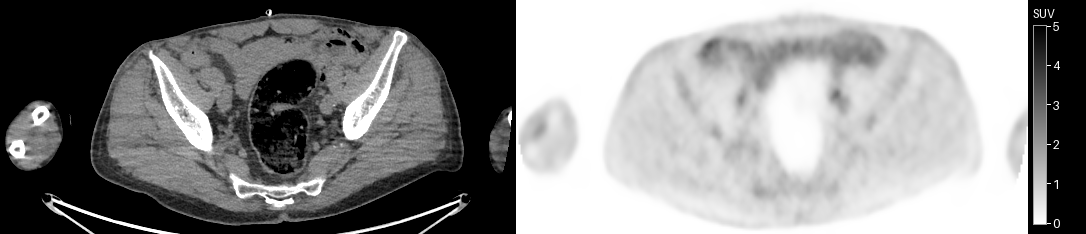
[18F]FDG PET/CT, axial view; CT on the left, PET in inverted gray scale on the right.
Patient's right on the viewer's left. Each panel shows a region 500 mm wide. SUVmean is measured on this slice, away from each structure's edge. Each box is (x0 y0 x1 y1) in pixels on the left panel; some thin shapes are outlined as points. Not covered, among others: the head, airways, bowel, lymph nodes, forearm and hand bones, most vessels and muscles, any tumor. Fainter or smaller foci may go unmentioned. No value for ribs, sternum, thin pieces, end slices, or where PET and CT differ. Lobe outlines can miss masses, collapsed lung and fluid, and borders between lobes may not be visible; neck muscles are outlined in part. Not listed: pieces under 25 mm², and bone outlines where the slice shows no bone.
The slice passes through the pelvis.
Outlined structures:
- Left external iliac artery: (325 94 334 101)
- Right iliac artery: (224 85 230 92)
- Left external iliac vein: (320 98 334 113)
- Right iliac vein: (217 91 230 110)
- Left gluteus maximus: outline 433,128 441,134 441,146 431,158 378,177 335,202 322,200 323,189 363,156 415,132; mean SUV 0.8
- Right gluteus maximus: (111 139 236 208); mean SUV 0.8
- Left gluteus medius: (369 57 439 145); mean SUV 0.8
- Right gluteus medius: (111 73 158 144); mean SUV 0.8
- Left gluteus minimus: outline 403,48 408,48 416,56 406,88 388,119 377,124; mean SUV 0.8
- Right gluteus minimus: outline 143,63 149,67 159,99 182,133 183,141 163,130 148,110 138,74; mean SUV 0.7
- Left iliopsoas muscle: (326 39 390 100); mean SUV 0.7
- Right iliopsoas muscle: (162 55 222 109); mean SUV 0.7
- Left iliac bone: outline 397,31 406,39 396,57 387,96 366,131 355,139 348,138 343,126 346,108 371,84; mean SUV 1.1
- Right iliac bone: outline 150,51 167,68 181,93 206,116 211,133 210,150 194,146 169,114; mean SUV 1.1
- Sacrum: (232 176 323 206); mean SUV 1.2